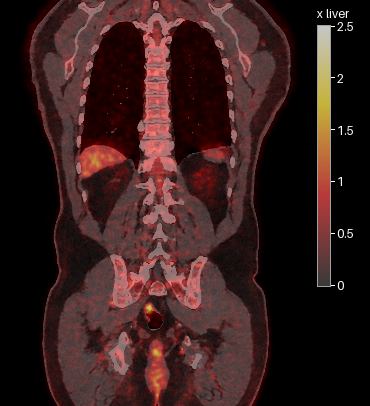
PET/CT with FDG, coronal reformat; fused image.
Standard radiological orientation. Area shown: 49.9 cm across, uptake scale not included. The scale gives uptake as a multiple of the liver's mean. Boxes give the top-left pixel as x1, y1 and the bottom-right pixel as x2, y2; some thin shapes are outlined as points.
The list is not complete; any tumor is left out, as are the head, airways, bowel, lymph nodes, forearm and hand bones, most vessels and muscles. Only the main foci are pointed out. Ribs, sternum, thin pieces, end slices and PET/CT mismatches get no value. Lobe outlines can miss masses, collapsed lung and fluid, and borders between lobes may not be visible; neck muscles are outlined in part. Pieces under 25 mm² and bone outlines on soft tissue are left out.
The plane lies in the back part of the trunk.
On this slice:
Liver: x1=80 y1=145 x2=125 y2=176; mean uptake on this slice 1.0 times the whole liver's mean
Left lower lobe: x1=170 y1=35 x2=230 y2=161; mean uptake 0.2 times the liver's
Right lower lobe: x1=81 y1=64 x2=144 y2=165; mean uptake 0.2 times the liver's
Left upper lobe: x1=174 y1=20 x2=216 y2=48; mean uptake 0.2 times the liver's
Right upper lobe: x1=91 y1=21 x2=144 y2=74; mean uptake 0.2 times the liver's
Spleen: x1=204 y1=149 x2=223 y2=161
Left deep back muscles: x1=167 y1=215 x2=196 y2=259 and x1=159 y1=0 x2=178 y2=18; mean uptake 0.3 times the liver's
Right deep back muscles: x1=124 y1=217 x2=151 y2=259 and x1=132 y1=0 x2=151 y2=18; mean uptake 0.3 times the liver's
Left gluteus maximus: x1=194 y1=295 x2=250 y2=405; mean uptake 0.2 times the liver's
Right gluteus maximus: x1=59 y1=294 x2=112 y2=405; mean uptake 0.2 times the liver's
Left gluteus medius: x1=202 y1=264 x2=227 y2=325; mean uptake 0.2 times the liver's
Right gluteus medius: x1=82 y1=257 x2=112 y2=313; mean uptake 0.2 times the liver's
Left ilium: x1=185 y1=255 x2=207 y2=309; mean uptake 0.6 times the liver's
Left ischium: x1=190 y1=351 x2=201 y2=369
Left hip bone: x1=184 y1=336 x2=191 y2=345
Right ilium: x1=109 y1=254 x2=128 y2=306; mean uptake 0.5 times the liver's
Right hip bone: x1=108 y1=331 x2=127 y2=374; mean uptake 0.4 times the liver's
Sacrum: x1=126 y1=271 x2=148 y2=301 and x1=166 y1=272 x2=187 y2=303 and x1=149 y1=280 x2=165 y2=294; mean uptake 0.6 times the liver's
Left scapula: outline 225,2 230,2 231,4 228,6 228,8 223,11 223,19 228,22 232,28 234,29 235,35 237,36 237,45 239,47 239,49 242,51 242,53 247,55 249,59 249,69 246,73 244,71 243,64 239,60 239,51 238,50 238,46 236,45 236,36 234,34 234,32 232,31 228,24 224,23 224,21 222,20 220,16 215,13 212,13 212,11 210,9 210,4 212,6 219,7 223,6; mean uptake 0.4 times the liver's
Right scapula: outline 79,2 84,2 87,6 96,6 100,2 103,3 101,8 95,11 90,16 85,26 78,32 78,35 76,36 76,51 72,59 72,70 67,76 65,76 65,61 69,59 74,53 76,46 75,37 77,31 81,26 85,24 88,16 87,12 84,9 80,8; mean uptake 0.4 times the liver's
Vertebrae (parts of 17 levels): x1=152 y1=0 x2=158 y2=9 and x1=147 y1=12 x2=165 y2=21 and x1=140 y1=21 x2=151 y2=29 and x1=161 y1=21 x2=171 y2=31 and x1=147 y1=36 x2=167 y2=50 and x1=146 y1=51 x2=167 y2=65 and x1=145 y1=66 x2=167 y2=79 and x1=145 y1=80 x2=167 y2=91 and x1=145 y1=94 x2=167 y2=106 and x1=144 y1=107 x2=169 y2=121 and x1=143 y1=122 x2=170 y2=136 and x1=143 y1=139 x2=169 y2=155 and x1=143 y1=156 x2=154 y2=169 and x1=160 y1=156 x2=172 y2=168 and x1=136 y1=177 x2=153 y2=191 and x1=163 y1=177 x2=173 y2=201 and x1=166 y1=192 x2=182 y2=204 and x1=143 y1=194 x2=150 y2=204 and x1=149 y1=204 x2=168 y2=221 and x1=142 y1=214 x2=148 y2=223 and x1=169 y1=214 x2=174 y2=221 and x1=152 y1=224 x2=167 y2=240 and outline 157,242 160,242 160,248 169,255 167,258 162,253 154,253 151,256 147,256 147,254 155,248 and x1=143 y1=260 x2=154 y2=270 and x1=161 y1=261 x2=172 y2=271; mean uptake 0.7 times the liver's
Right ribs: x1=134 y1=22 x2=139 y2=26 and x1=99 y1=25 x2=107 y2=34 and x1=143 y1=34 x2=147 y2=41 and x1=91 y1=45 x2=97 y2=54 and x1=144 y1=50 x2=146 y2=55 and x1=86 y1=61 x2=91 y2=71 and x1=83 y1=79 x2=89 y2=89 and x1=80 y1=95 x2=84 y2=105 and x1=79 y1=114 x2=82 y2=124 and x1=138 y1=121 x2=142 y2=131 and x1=77 y1=136 x2=79 y2=146 and x1=140 y1=141 x2=142 y2=150 and x1=76 y1=162 x2=79 y2=173 and x1=138 y1=164 x2=143 y2=171 and x1=82 y1=191 x2=84 y2=201
Left ribs: x1=173 y1=19 x2=182 y2=25 and x1=204 y1=22 x2=213 y2=30 and x1=166 y1=35 x2=170 y2=43 and x1=216 y1=40 x2=222 y2=49 and x1=166 y1=50 x2=168 y2=55 and x1=222 y1=59 x2=228 y2=66 and x1=226 y1=76 x2=231 y2=84 and x1=227 y1=91 x2=231 y2=101 and x1=229 y1=110 x2=234 y2=120 and x1=232 y1=131 x2=235 y2=143 and x1=171 y1=142 x2=173 y2=149 and x1=230 y1=157 x2=234 y2=168 and x1=171 y1=164 x2=175 y2=170 and x1=228 y1=189 x2=231 y2=196